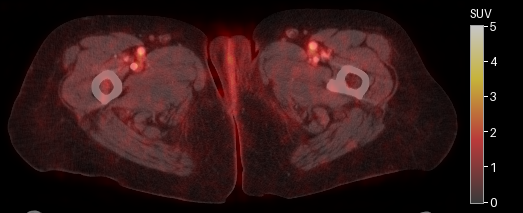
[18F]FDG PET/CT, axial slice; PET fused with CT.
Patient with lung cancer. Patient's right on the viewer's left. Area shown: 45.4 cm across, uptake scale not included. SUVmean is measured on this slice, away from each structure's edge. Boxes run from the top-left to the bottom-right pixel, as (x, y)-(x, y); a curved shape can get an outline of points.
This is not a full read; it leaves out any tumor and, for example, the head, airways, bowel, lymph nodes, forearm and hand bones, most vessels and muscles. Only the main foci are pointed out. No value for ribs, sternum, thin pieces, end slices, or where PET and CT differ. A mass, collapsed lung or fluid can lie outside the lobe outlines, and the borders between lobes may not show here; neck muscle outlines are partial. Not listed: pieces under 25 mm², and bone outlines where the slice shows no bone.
Upper thighs.
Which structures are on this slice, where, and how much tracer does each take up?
Structures:
- Left gluteus maximus: (297, 109)-(378, 167); mean SUV 0.4
- Right gluteus maximus: (91, 119)-(189, 172); mean SUV 0.6
- Left femur: (327, 65)-(368, 98); mean SUV 0.8
- Right femur: (91, 70)-(121, 103); mean SUV 0.9